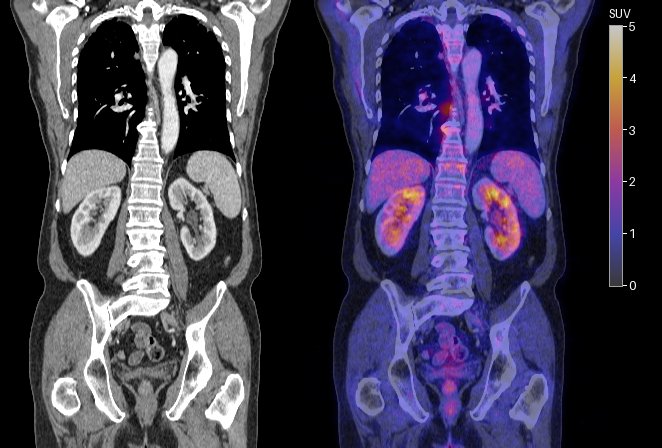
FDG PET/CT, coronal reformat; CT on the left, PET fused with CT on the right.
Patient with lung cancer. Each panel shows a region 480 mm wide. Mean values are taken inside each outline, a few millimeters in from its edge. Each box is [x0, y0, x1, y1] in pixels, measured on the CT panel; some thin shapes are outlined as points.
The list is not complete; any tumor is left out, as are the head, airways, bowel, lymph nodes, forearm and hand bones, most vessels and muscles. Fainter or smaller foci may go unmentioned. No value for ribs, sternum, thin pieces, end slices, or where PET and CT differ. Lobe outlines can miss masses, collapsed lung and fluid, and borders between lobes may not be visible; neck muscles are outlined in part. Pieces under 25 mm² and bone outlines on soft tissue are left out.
The plane lies in the back part of the trunk.
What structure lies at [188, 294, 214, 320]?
Left iliacus, SUVmean 0.6.
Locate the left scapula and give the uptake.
Outline 232,0 241,0 254,15 248,56 247,89 243,108 239,115 237,113 237,105 241,93 240,34 236,22 223,14 221,10 221,7 226,6; SUVmean 0.7.
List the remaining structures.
Left deep back muscles: [157, 0, 164, 1]
Spleen: [185, 152, 240, 218]; SUVmean 1.7
Left gluteus minimus: [204, 324, 222, 370]; SUVmean 0.9
Vertebrae (parts of 14 levels): [136, 0, 158, 10] and [153, 4, 170, 20] and [124, 6, 142, 20] and [138, 26, 159, 42] and [141, 43, 158, 55] and [143, 56, 156, 70] and [138, 120, 154, 126] and [138, 129, 156, 143] and [133, 144, 162, 162] and [131, 165, 161, 183] and [127, 184, 162, 205] and [127, 206, 161, 226] and [127, 229, 164, 248] and [140, 251, 162, 271] and [127, 253, 142, 265] and [122, 274, 169, 295]; SUVmean 1.2
Right ribs: outline 120,7 123,7 126,14 109,16 103,20 96,21 91,27 92,22 97,19 99,15 102,15 107,11 114,11 and [132, 24, 136, 33] and [77, 34, 83, 44] and [72, 47, 76, 55] and [72, 58, 76, 66] and [72, 73, 75, 85] and [72, 90, 76, 102] and [74, 109, 76, 121] and [70, 131, 73, 141] and [62, 161, 65, 173] and [56, 201, 58, 211]
Right clavicle: [68, 0, 83, 6]
Left humerus: [248, 0, 269, 14]; SUVmean 0.3
Pulmonary artery: [185, 81, 189, 91]
Right kidney: [70, 186, 120, 256]; SUVmean 2.3
Right psoas: [109, 204, 126, 275]; SUVmean 0.6
Right upper lobe: [77, 19, 139, 91]; SUVmean 0.5
Right femur: [51, 377, 79, 415]; SUVmean 0.4
Right deep back muscles: [127, 0, 137, 5]
Left lower lobe: [174, 79, 234, 160] and [176, 71, 183, 89] and [187, 99, 189, 102]; SUVmean 0.6
Left femur: [205, 375, 243, 428]; SUVmean 0.5
Left ribs: outline 173,6 198,11 203,15 205,21 197,16 185,14 184,12 168,12 and [159, 22, 163, 31] and [213, 26, 219, 35] and [221, 41, 227, 51] and [225, 56, 229, 65] and [225, 71, 229, 83] and [225, 90, 229, 102] and [226, 109, 229, 121] and [230, 133, 233, 147] and [237, 163, 240, 175] and [243, 208, 246, 218]
Left iliac vein: [160, 311, 176, 325]
Right lower lobe: [68, 64, 145, 166]; SUVmean 0.7
Right gluteus maximus: [44, 352, 50, 366]
Aorta: [157, 49, 178, 153]; SUVmean 1.4
Sacrum: [108, 294, 167, 327]; SUVmean 1.1
Right gluteus medius: [46, 287, 85, 381]; SUVmean 0.7
Right humerus: [33, 0, 46, 12]; SUVmean 0.7
Left upper lobe: [162, 15, 224, 83]; SUVmean 0.5
Right scapula: outline 68,4 73,4 77,7 77,12 75,18 64,24 58,37 58,95 62,106 67,111 67,117 64,117 57,96 55,34 53,28 47,23 46,17 54,7 67,6; SUVmean 0.7
Left psoas: [161, 204, 186, 295]; SUVmean 0.7
Left gluteus medius: [214, 291, 247, 370]; SUVmean 0.7
Liver: [61, 150, 125, 213]; SUVmean 1.9
Left ilium, acetabulum and ischium: outline 220,281 225,285 222,297 203,328 203,351 211,367 210,374 203,387 189,399 179,417 171,421 168,419 166,411 176,402 185,364 188,361 188,343 185,338 185,330 193,322 200,321 214,305 216,301 216,285; SUVmean 0.8
Right hip bone: outline 79,279 85,279 89,283 95,301 98,304 108,302 106,308 111,329 102,347 102,355 107,371 111,398 115,406 123,412 121,421 117,423 112,421 104,411 99,410 96,406 95,397 84,378 84,367 91,355 93,322 85,303 84,294 77,286; SUVmean 0.8
Left kidney: [168, 178, 215, 260]; SUVmean 2.3
Right gluteus minimus: [84, 330, 90, 351] and [72, 360, 83, 374]
Increased uptake in or close to the left kidney lies at [188, 189, 191, 194] and [199, 201, 202, 203]; brightest of these: peak SUV 4.4 in this picture. Increased uptake in or close to the right kidney lies at [101, 195, 104, 196]; peak SUV 4.3 in this picture.